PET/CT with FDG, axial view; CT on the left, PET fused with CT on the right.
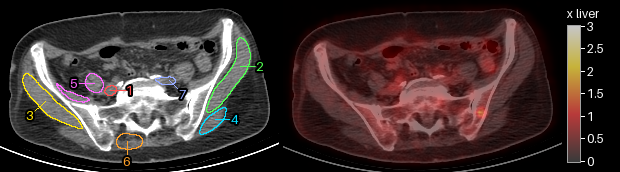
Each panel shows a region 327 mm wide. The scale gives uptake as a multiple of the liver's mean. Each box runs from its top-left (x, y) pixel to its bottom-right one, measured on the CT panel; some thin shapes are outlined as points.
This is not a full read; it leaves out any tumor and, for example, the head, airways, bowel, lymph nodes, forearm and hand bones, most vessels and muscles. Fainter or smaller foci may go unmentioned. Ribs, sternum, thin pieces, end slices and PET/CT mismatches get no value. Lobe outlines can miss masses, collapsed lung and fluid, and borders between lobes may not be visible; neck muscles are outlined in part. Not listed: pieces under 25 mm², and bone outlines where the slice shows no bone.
Pelvic level.
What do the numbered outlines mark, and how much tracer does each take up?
1: right iliac vein
2: left gluteus medius, mean uptake 0.3 times the liver's
3: right gluteus medius, mean uptake 0.3 times the liver's
4: left gluteus maximus, mean uptake 0.2 times the liver's
5: right psoas and iliacus, mean uptake 0.4 times the liver's
6: right deep back muscles, mean uptake 0.3 times the liver's
7: left iliac vein
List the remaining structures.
Left iliac artery: (152, 74) to (160, 77) and (169, 72) to (174, 76)
Right iliac artery: (111, 77) to (121, 84)
Left deep back muscles: (150, 132) to (175, 146); mean uptake 0.3 times the liver's
Right gluteus maximus: (57, 126) to (90, 145); mean uptake 0.2 times the liver's
Left psoas: (173, 63) to (193, 81); mean uptake 0.3 times the liver's
Left iliacus: (193, 66) to (218, 86)
Left ilium: outline (224, 19) (232, 21) (231, 54) (212, 86) (196, 128) (186, 140) (177, 134) (176, 129) (185, 124) (189, 117) (187, 111) (191, 91) (207, 84) (216, 74) (223, 59); mean uptake 0.7 times the liver's
Right ilium: outline (39, 42) (42, 44) (46, 71) (54, 86) (68, 100) (91, 105) (96, 121) (111, 131) (113, 140) (108, 150) (102, 150) (96, 145) (76, 114) (42, 81) (31, 54) (31, 48); mean uptake 0.6 times the liver's
Sacrum: (93, 86) to (190, 135); mean uptake 0.6 times the liver's